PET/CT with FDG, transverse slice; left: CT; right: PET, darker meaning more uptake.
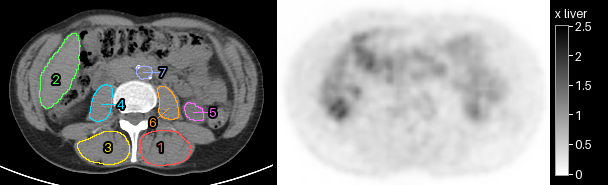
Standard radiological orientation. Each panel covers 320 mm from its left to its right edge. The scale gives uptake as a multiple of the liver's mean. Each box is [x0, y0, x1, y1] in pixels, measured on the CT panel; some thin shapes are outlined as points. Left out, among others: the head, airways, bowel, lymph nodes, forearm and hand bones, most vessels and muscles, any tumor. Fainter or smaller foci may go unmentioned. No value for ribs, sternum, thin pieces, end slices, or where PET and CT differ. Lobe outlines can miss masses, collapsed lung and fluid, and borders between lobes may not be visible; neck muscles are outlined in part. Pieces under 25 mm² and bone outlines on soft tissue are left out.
Abdominal level.
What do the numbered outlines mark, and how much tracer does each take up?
1: left paraspinal muscles, about 0.3 x liver
2: liver, mean uptake on this slice 0.8 times the whole liver's mean
3: right paraspinal muscles, about 0.4 x liver
4: right psoas muscle, about 0.4 x liver
5: left kidney
6: left psoas muscle, about 0.3 x liver
7: aorta
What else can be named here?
Gallbladder: [86, 31, 97, 37]
IVC: [114, 68, 133, 79]
Vertebra: [113, 81, 156, 112] and outline 121,121 128,122 133,126 141,122 147,123 146,127 137,134 134,161 131,160 133,154 131,137 121,127; about 0.5 x liver